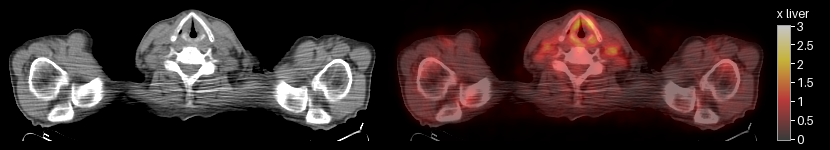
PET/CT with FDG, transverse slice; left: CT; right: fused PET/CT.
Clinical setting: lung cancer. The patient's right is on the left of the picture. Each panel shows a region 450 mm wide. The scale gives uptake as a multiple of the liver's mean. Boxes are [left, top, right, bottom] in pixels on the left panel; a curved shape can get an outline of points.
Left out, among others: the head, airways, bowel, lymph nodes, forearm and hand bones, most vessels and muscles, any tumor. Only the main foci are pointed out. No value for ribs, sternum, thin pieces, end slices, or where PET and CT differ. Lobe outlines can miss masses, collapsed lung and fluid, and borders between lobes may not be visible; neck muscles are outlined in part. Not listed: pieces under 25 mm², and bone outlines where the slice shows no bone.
The slice passes through the lower neck.
Left paraspinal muscles (part), [196, 82, 214, 102], about 0.5 x liver. The right paraspinal muscles (part) are at [159, 76, 180, 99], about 0.4 x liver. Left clavicle, [276, 84, 307, 110], about 0.4 x liver. Right clavicle [71, 80, 100, 105]: about 0.7 x liver. Left humerus, [313, 58, 351, 101], about 0.5 x liver. Right humerus, [29, 57, 66, 99], about 0.5 x liver. The left scapula is at [307, 90, 330, 122]. Right scapula [48, 93, 72, 120]: about 0.5 x liver. The cervical vertebrae (parts of two levels) are at [169, 47, 216, 63] and [164, 61, 179, 69] and [200, 63, 214, 70] and [173, 69, 212, 84], about 0.9 x liver.
A focus of increased uptake lies in the lower neck, near the midline, in front of the spine, at [184, 18, 205, 30]; up to 1.9 x liver. There is a focus of increased uptake in the lower neck, far left of the midline (up to 1.6 x liver), at [219, 47, 228, 53].